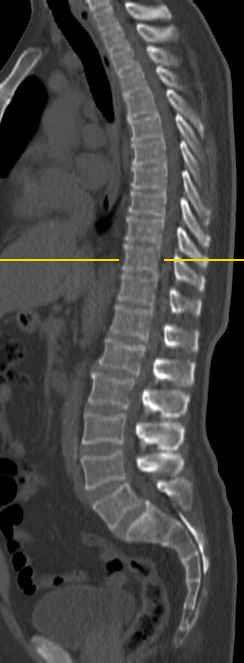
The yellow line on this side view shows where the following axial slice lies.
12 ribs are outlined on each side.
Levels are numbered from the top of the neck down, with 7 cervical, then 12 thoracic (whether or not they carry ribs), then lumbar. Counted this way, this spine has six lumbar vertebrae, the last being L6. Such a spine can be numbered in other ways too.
Level: T11.
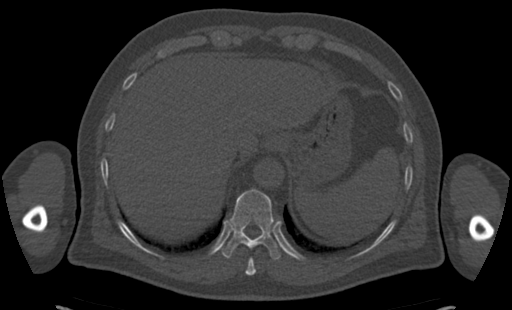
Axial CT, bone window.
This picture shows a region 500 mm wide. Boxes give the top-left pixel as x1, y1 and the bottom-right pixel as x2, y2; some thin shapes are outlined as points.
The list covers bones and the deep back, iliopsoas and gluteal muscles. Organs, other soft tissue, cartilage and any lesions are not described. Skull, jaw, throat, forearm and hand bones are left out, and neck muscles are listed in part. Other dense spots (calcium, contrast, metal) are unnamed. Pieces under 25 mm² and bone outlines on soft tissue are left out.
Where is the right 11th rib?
At x1=210 y1=221 x2=231 y2=252.
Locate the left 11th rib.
Outline 276,222 279,222 279,229 283,238 303,259 292,256 279,245 272,232.
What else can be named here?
Right 9th rib: x1=101 y1=160 x2=108 y2=188
T11 vertebra: x1=221 y1=189 x2=280 y2=259
Left 9th rib: x1=405 y1=166 x2=411 y2=191
Left deep back muscles: x1=257 y1=250 x2=319 y2=282
Right 7th rib: x1=123 y1=73 x2=136 y2=89
Left 7th rib: x1=388 y1=81 x2=402 y2=100
Right humerus: x1=22 y1=204 x2=47 y2=232
Part of T10: x1=246 y1=257 x2=254 y2=274
Right deep back muscles: x1=184 y1=249 x2=245 y2=279
Left 8th rib: x1=403 y1=123 x2=411 y2=143
Left 10th rib: x1=346 y1=221 x2=394 y2=260
Left humerus: x1=469 y1=214 x2=493 y2=242
Right 8th rib: x1=106 y1=115 x2=114 y2=131
Right 10th rib: x1=118 y1=223 x2=163 y2=259